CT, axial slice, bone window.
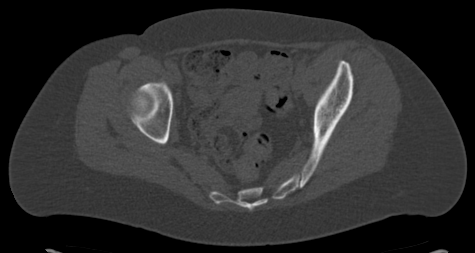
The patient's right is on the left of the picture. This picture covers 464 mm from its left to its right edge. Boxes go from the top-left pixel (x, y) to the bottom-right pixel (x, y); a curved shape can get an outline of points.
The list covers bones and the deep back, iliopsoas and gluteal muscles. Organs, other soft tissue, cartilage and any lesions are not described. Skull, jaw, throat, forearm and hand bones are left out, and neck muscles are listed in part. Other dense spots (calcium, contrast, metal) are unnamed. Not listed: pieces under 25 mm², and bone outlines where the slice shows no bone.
The slice passes through the pelvis.
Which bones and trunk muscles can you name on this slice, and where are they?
Left iliac bone at outline (340, 61) (348, 62) (351, 70) (351, 100) (332, 130) (314, 171) (301, 186) (301, 172) (312, 152) (316, 101) (332, 80). Right iliac bone and acetabulum: (130, 81) to (172, 143). The sacrum is at (209, 187) to (268, 209) and (272, 175) to (300, 198). Right femur at (128, 93) to (145, 111). The left gluteus maximus is at outline (380, 146) (386, 147) (386, 155) (377, 168) (320, 194) (306, 195) (307, 189) (324, 173). Right gluteus maximus at outline (79, 136) (96, 146) (115, 147) (166, 162) (185, 173) (205, 193) (209, 205) (198, 205) (160, 183) (95, 168) (81, 154). Left gluteus medius: (332, 58) to (397, 158). The right gluteus medius is at (75, 82) to (114, 146). The left gluteus minimus is at (341, 59) to (371, 123). Right gluteus minimus: (107, 99) to (142, 137). Left iliopsoas muscle: (300, 42) to (346, 98). Right iliopsoas muscle: (129, 55) to (168, 80).